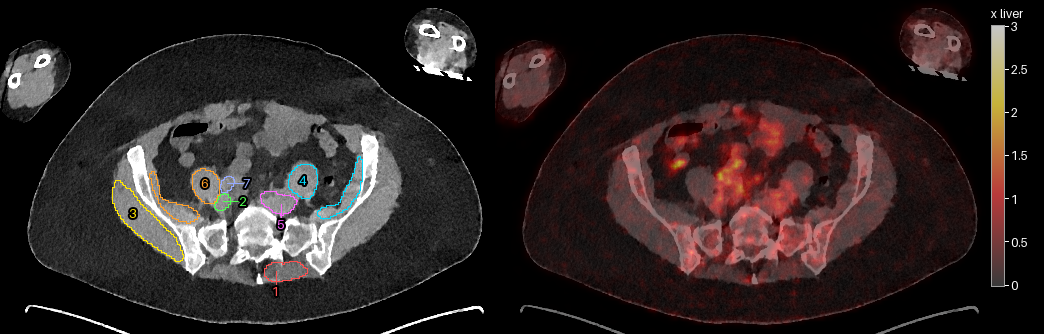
PET/CT with FDG, axial slice; CT on the left, PET fused with CT on the right.
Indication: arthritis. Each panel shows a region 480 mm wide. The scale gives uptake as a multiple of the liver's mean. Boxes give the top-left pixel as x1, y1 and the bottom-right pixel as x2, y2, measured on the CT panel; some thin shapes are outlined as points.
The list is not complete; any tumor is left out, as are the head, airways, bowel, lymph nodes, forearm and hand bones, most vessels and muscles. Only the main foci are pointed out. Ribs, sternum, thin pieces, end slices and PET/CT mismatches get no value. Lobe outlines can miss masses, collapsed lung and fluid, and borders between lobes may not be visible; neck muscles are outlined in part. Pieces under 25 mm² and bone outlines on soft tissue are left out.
The slice passes through the pelvis.
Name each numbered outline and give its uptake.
1: left deep back muscles, mean uptake 0.3 times the liver's
2: right iliac vein
3: right gluteus medius, mean uptake 0.2 times the liver's
4: left psoas and iliacus, mean uptake 0.4 times the liver's
5: left iliac vein, mean uptake 0.9 times the liver's
6: right psoas and iliacus, mean uptake 0.2 times the liver's
7: right iliac artery
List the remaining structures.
Left iliac artery: x1=277 y1=188 x2=292 y2=194
Right deep back muscles: x1=208 y1=261 x2=251 y2=283; mean uptake 0.2 times the liver's
Left gluteus medius: outline 386,159 396,168 399,177 399,189 391,212 364,243 337,258 334,247 338,234 374,195 380,183 381,165; mean uptake 0.2 times the liver's
Right gluteus minimus: x1=126 y1=168 x2=131 y2=186
Left ilium: outline 364,135 377,138 375,185 340,225 332,242 331,266 324,274 319,274 305,255 315,248 319,227 346,215 361,192 364,178 361,141; mean uptake 0.5 times the liver's
Right ilium: outline 136,144 142,146 149,189 158,208 176,224 194,227 198,249 205,256 205,263 194,274 186,269 183,245 178,235 136,191 127,158 130,147; mean uptake 0.5 times the liver's
Sacrum: x1=232 y1=207 x2=315 y2=263 and x1=198 y1=222 x2=228 y2=257; mean uptake 0.6 times the liver's